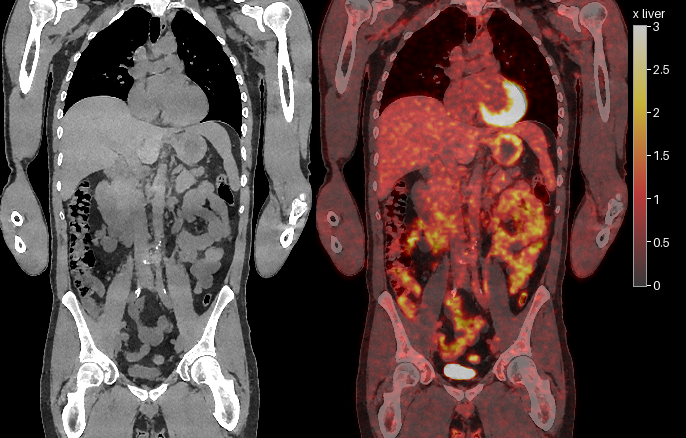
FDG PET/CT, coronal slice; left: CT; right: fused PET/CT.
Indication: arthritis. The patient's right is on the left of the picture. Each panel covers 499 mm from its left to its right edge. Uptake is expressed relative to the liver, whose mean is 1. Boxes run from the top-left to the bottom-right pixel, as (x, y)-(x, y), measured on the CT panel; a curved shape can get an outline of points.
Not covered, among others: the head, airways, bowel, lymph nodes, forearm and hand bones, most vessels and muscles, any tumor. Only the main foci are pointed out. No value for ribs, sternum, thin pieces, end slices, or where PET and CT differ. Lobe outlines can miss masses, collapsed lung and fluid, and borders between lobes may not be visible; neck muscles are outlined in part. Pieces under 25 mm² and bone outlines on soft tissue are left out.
The plane lies in the middle of the trunk.
Urinary bladder, (128, 364)-(159, 377), peak above 3 times the liver's mean, the top of the scale. The liver is at (61, 95)-(178, 199), mean uptake on this slice 1.0 times the whole liver's mean. Left lower lobe (203, 103)-(242, 134): mean uptake 0.2 times the liver's. Right lower lobe, outline (89, 86) (103, 86) (104, 88) (114, 89) (125, 95) (125, 99) (118, 95) (106, 93) (83, 95) (71, 103) (63, 112) (66, 93) (73, 93) (77, 89) (88, 88), mean uptake 0.2 times the liver's. The right middle lobe is at (67, 66)-(132, 94), mean uptake 0.2 times the liver's. Left upper lobe (171, 10)-(240, 107): mean uptake 0.2 times the liver's. Right upper lobe (76, 6)-(150, 69): mean uptake 0.2 times the liver's. Pancreas (116, 170)-(140, 208) and (175, 166)-(204, 190): mean uptake 1.0 times the liver's. Spleen, outline (210, 121) (215, 121) (223, 126) (228, 133) (230, 150) (237, 168) (237, 189) (233, 189) (229, 183) (229, 175) (224, 167) (224, 159) (203, 133) (205, 126), mean uptake 1.0 times the liver's. The stomach is at (169, 128)-(206, 163), mean uptake 1.2 times the liver's. The myocardium is at outline (188, 85) (198, 86) (203, 90) (207, 100) (207, 112) (203, 118) (194, 123) (173, 124) (163, 117) (163, 110) (166, 109) (172, 118) (189, 119) (194, 118) (202, 109) (200, 96) (193, 90) (185, 89) (185, 86), above 3 times the liver's mean, the top of the scale. Left atrium (147, 74)-(184, 108): mean uptake 0.9 times the liver's. Right atrium, (129, 83)-(156, 119), mean uptake 0.8 times the liver's. Left ventricle (167, 90)-(201, 118): mean uptake 1.7 times the liver's. Aorta, (152, 164)-(165, 259) and (155, 39)-(176, 52), mean uptake 0.9 times the liver's. Left iliac artery, outline (157, 264) (160, 268) (161, 282) (170, 300) (170, 308) (165, 306) (157, 291) (157, 284) (155, 283) (157, 279) (155, 278) (157, 276), mean uptake 0.8 times the liver's. Left external iliac artery: (171, 339)-(175, 342). Right iliac artery at (129, 289)-(139, 304) and (117, 322)-(125, 334). The left iliac vein is at (143, 270)-(156, 292). Left external iliac vein: (174, 335)-(182, 352). Right external iliac vein at (115, 335)-(121, 352). Right common iliac vein: (136, 272)-(143, 287). Inferior vena cava, (132, 189)-(146, 247), mean uptake 1.1 times the liver's. The portal and splenic vein is at (116, 145)-(139, 168), mean uptake 0.7 times the liver's. Pulmonary artery (145, 55)-(178, 72): mean uptake 0.8 times the liver's. Left gluteus medius (223, 302)-(242, 366): mean uptake 0.4 times the liver's. The right gluteus medius is at (51, 313)-(67, 383), mean uptake 0.3 times the liver's. The left gluteus minimus is at outline (222, 313) (224, 314) (222, 347) (225, 356) (231, 363) (231, 368) (226, 366) (218, 353) (216, 339) (214, 338) (216, 336) (216, 323), mean uptake 0.3 times the liver's. The right gluteus minimus is at (68, 313)-(78, 364), mean uptake 0.4 times the liver's. The left iliopsoas is at (167, 260)-(215, 348), mean uptake 0.3 times the liver's. Right iliopsoas (80, 260)-(130, 353): mean uptake 0.3 times the liver's. The left ilium and acetabulum are at outline (224, 285) (232, 290) (233, 297) (224, 305) (217, 318) (213, 333) (215, 354) (199, 358) (189, 367) (189, 378) (184, 379) (179, 374) (174, 374) (175, 368) (183, 355) (193, 348) (203, 336), mean uptake 0.7 times the liver's. The left pubic bone is at (149, 382)-(167, 399), mean uptake 0.6 times the liver's. Right ilium and acetabulum outline (66, 292) (71, 292) (74, 295) (93, 346) (111, 359) (122, 379) (107, 383) (95, 366) (80, 361) (81, 345) (77, 323) (73, 314) (62, 302) (63, 295): mean uptake 0.7 times the liver's. The right pubic bone is at (126, 382)-(146, 399), mean uptake 0.6 times the liver's. Left clavicle at (235, 0)-(245, 2). The left femur is at (191, 357)-(238, 431), mean uptake 0.4 times the liver's. Right femur, (62, 363)-(102, 437), mean uptake 0.4 times the liver's. Left humerus, (263, 0)-(293, 120) and (299, 194)-(304, 199), mean uptake 0.3 times the liver's. Right humerus (19, 0)-(55, 92): mean uptake 0.4 times the liver's. Left scapula (243, 0)-(263, 29): mean uptake 0.6 times the liver's. Right scapula (54, 0)-(76, 22): mean uptake 0.6 times the liver's. The vertebra is at (149, 0)-(168, 13), mean uptake 0.9 times the liver's. The right ribs are at (134, 0)-(146, 3) and (110, 10)-(123, 22) and (87, 31)-(95, 38) and (74, 53)-(79, 60) and (66, 71)-(71, 79) and (61, 91)-(65, 100) and (57, 110)-(62, 118) and (57, 126)-(62, 138) and (58, 153)-(61, 164) and (57, 181)-(60, 189) and (59, 211)-(62, 218). The left ribs are at (168, 1)-(183, 8) and (191, 9)-(204, 23) and (216, 36)-(224, 44) and (230, 56)-(235, 64) and (236, 75)-(242, 83) and (241, 93)-(246, 100) and (242, 108)-(246, 117) and (241, 124)-(246, 134) and (242, 146)-(245, 158) and (241, 174)-(246, 184) and (240, 205)-(243, 212).
Further areas of uptake in the abdomen or pelvis: (139, 318)-(146, 327), (92, 238)-(100, 246), (218, 228)-(224, 233), (213, 248)-(219, 252), (154, 357)-(160, 359) and (221, 244)-(224, 247); highest among them: peak uptake 2.7 times the liver's mean.